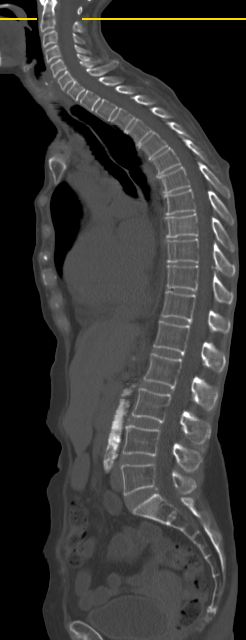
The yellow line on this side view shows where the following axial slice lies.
Level: C2.
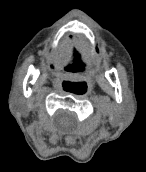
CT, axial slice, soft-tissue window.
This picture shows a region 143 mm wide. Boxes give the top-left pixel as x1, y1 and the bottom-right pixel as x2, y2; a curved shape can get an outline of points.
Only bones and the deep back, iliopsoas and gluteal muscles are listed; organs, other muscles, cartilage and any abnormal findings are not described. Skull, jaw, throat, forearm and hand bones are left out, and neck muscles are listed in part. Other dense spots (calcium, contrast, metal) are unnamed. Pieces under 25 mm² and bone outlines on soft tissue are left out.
| Structure | Location |
|---|---|
| C2 vertebra | x1=46 y1=93 x2=91 y2=118 |